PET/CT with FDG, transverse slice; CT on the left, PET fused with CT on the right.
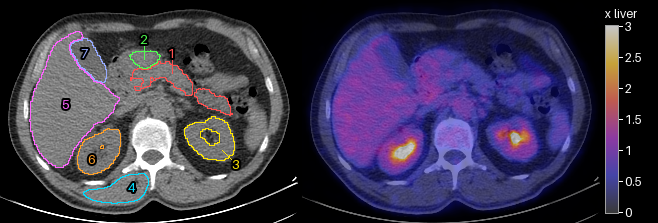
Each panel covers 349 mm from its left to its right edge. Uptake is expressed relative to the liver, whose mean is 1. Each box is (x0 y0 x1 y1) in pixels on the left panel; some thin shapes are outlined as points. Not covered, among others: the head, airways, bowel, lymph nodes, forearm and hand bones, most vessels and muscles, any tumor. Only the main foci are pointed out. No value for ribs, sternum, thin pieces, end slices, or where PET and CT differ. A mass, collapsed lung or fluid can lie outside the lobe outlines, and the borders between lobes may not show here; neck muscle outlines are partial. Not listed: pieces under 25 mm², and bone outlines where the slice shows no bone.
The slice passes through the abdomen.
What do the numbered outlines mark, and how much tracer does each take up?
1: pancreas, mean uptake 0.7 times the liver's
2: stomach, mean uptake 0.8 times the liver's
3: left kidney, mean uptake 1.1 times the liver's
4: right deep back muscles, mean uptake 0.3 times the liver's
5: liver, here 1.0 times the whole liver's mean
6: right kidney, mean uptake 1.6 times the liver's
7: gallbladder, mean uptake 0.6 times the liver's
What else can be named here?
Left adrenal gland: (180 98 191 108)
Spleen: (244 110 266 150)
Aorta: (150 96 172 117); mean uptake 0.9 times the liver's
Inferior vena cava: (120 93 141 112); mean uptake 0.9 times the liver's
Portal and splenic vein: (128 79 142 86)
Left deep back muscles: (158 170 220 200); mean uptake 0.3 times the liver's
Right psoas: (127 148 131 156)
Vertebra: outline 146,119 165,124 170,137 168,159 182,167 159,168 154,173 152,188 151,175 147,169 139,167 123,171 137,159 132,143 133,131 138,123; mean uptake 0.8 times the liver's
Right ribs: (24 101 27 117) and (36 156 47 169) and (84 182 102 184)
Left ribs: (266 79 272 91) and (261 137 267 150) and (211 175 226 178)
On PET there is increased uptake at (206 131 224 145), in or next to the left kidney (peak above 3 times the liver's mean, the top of the scale). On PET there is increased uptake at (90 140 113 160), in or next to the right kidney (peak above 3 times the liver's mean, the top of the scale).